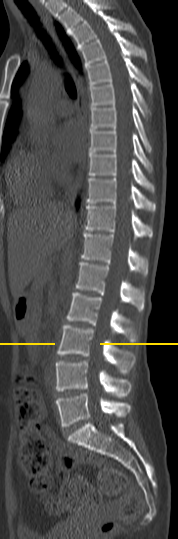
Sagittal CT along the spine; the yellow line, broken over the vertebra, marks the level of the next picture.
The line crosses the L3 vertebral body.
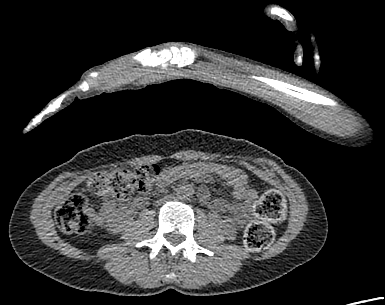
Axial CT, soft-tissue window.
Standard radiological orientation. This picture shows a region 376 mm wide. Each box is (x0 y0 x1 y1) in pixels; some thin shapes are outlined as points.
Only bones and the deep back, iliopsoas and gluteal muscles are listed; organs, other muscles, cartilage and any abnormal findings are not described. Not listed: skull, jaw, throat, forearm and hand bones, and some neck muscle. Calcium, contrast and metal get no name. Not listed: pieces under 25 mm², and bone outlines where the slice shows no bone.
L3 vertebra at outline 168,202 179,202 192,210 193,241 212,255 197,252 195,261 191,261 184,247 173,253 162,244 151,258 151,248 147,244 137,246 156,235 160,208. The left deep back muscles are at (180 256 236 286). Right deep back muscles: (109 251 167 286). Left psoas: (196 210 222 246). Right psoas at (123 210 155 241).